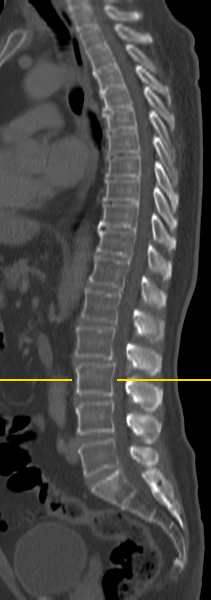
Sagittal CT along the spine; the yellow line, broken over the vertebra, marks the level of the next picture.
The line crosses the L3 vertebral body.
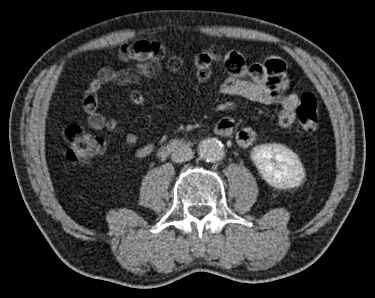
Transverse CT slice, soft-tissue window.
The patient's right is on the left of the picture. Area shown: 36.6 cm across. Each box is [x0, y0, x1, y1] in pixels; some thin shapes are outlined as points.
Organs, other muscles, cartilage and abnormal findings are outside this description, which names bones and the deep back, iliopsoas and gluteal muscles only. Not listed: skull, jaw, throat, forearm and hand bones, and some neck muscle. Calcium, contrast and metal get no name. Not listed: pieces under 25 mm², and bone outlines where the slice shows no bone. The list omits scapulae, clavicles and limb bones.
| Structure | Location |
|---|---|
| L3 vertebra | [151, 168, 251, 237] |
| left deep back muscles | [206, 225, 284, 266] |
| right deep back muscles | [120, 232, 194, 271] |
| left psoas | [226, 165, 256, 211] |
| right psoas | [142, 165, 171, 209] |